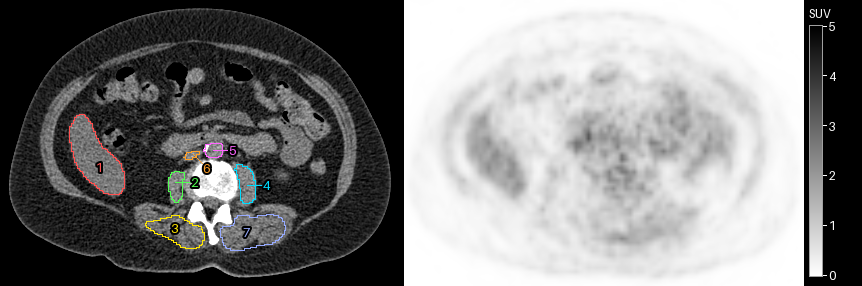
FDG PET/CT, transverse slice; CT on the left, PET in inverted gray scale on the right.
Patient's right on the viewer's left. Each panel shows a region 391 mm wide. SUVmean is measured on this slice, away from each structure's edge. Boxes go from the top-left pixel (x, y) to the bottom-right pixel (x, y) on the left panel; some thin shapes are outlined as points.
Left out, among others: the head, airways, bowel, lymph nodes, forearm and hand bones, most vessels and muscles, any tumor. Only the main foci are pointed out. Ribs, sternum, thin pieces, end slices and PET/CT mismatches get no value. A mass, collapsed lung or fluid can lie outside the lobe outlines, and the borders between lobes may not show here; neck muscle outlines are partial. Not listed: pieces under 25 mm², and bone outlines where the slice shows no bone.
Abdominal level.
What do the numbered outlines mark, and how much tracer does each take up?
1: liver, SUVmean 1.8
2: right psoas, SUVmean 0.6
3: right deep back muscles, SUVmean 0.8
4: left psoas, SUVmean 1.2
5: aorta, SUVmean 1.7
6: inferior vena cava
7: left deep back muscles, SUVmean 1.3
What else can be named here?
Left kidney: (277, 171) to (285, 179)
Vertebrae (parts of two levels): (191, 160) to (236, 200) and (188, 201) to (201, 217) and (219, 203) to (232, 222) and (191, 212) to (218, 244) and (214, 212) to (225, 222)